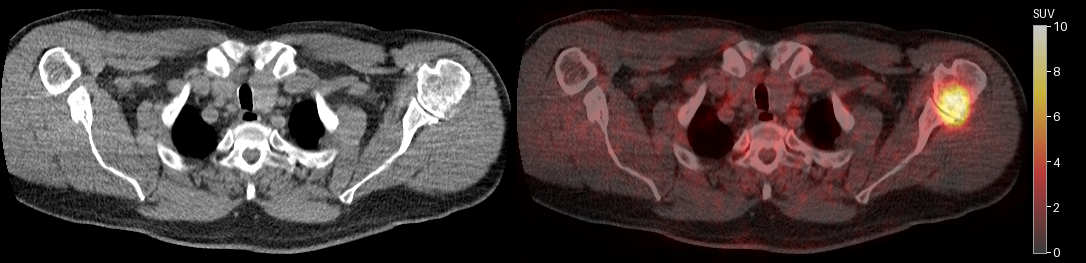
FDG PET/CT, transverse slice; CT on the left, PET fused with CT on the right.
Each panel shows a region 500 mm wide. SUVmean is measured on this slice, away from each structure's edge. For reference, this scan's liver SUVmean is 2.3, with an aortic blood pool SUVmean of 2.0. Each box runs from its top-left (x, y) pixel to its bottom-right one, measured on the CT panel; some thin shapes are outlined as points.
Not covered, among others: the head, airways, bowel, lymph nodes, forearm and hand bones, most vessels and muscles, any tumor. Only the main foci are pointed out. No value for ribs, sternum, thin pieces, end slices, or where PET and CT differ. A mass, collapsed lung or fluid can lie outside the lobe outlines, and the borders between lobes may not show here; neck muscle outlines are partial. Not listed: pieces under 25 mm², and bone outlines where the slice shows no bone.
The slice passes through the thoracic inlet.
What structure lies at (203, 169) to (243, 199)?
Right deep back muscles, SUVmean 1.2.
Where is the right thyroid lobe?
At (223, 82) to (237, 96) and (228, 104) to (235, 110) and (248, 76) to (252, 90).
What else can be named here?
Left humerus: (417, 60) to (469, 117); SUVmean 1.5 outside the focus
Left clavicle: (273, 48) to (297, 77); SUVmean 1.6
Sternum: (219, 40) to (287, 67)
Left ribs: (317, 97) to (337, 130) and outline (274, 131) (292, 148) (334, 152) (333, 159) (320, 167) (303, 164) (297, 157) (293, 159) (285, 149) (272, 146) (270, 139)
Right clavicle: (206, 49) to (229, 76); SUVmean 1.4
Left deep back muscles: (257, 168) to (294, 199); SUVmean 1.2
Vertebrae (parts of two levels): (234, 123) to (270, 134) and (215, 138) to (293, 171) and (248, 183) to (254, 198); SUVmean 1.7
Right humerus: (39, 48) to (79, 94); SUVmean 0.9
Right upper lobe: (174, 108) to (214, 156); SUVmean 0.6, well below the liver
Right scapula: outline (80, 87) (88, 96) (92, 115) (91, 136) (97, 153) (105, 165) (136, 182) (142, 199) (125, 178) (109, 172) (100, 164) (85, 129) (74, 122) (68, 98); SUVmean 1.1
Left upper lobe: (291, 103) to (321, 147)
Right ribs: outline (186, 86) (188, 86) (187, 97) (169, 127) (163, 121) (164, 109) (183, 93) and (219, 132) to (231, 148) and (158, 146) to (185, 168)
Left scapula: outline (413, 98) (437, 120) (418, 127) (406, 149) (385, 169) (364, 181) (349, 202) (344, 201) (341, 197) (345, 192) (399, 150) (403, 119); SUVmean 2.2
Left thyroid lobe: (253, 76) to (275, 111); SUVmean 1.3, below the liver
There is a focus of increased uptake at the edge of the left humerus (peak SUV 9.2 in this picture), at (418, 82) to (455, 130).